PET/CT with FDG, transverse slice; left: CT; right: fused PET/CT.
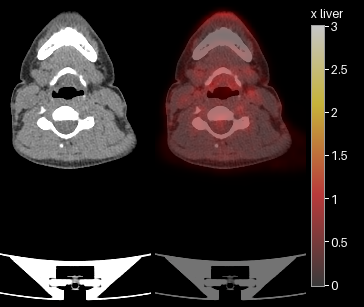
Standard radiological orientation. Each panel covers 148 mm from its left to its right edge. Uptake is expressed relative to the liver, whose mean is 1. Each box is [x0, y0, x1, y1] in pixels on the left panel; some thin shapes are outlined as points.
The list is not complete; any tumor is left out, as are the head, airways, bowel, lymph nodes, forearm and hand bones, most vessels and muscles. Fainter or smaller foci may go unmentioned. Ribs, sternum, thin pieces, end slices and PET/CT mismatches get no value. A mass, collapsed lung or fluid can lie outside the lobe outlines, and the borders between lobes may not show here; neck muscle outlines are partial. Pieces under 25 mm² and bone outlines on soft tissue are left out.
Level of the middle cervical spine.
Anatomy and uptake:
Cervical vertebrae (parts of two levels): [53, 106, 75, 118] and outline 87,116 92,116 93,125 89,128 79,129 70,137 62,137 53,131 50,126 37,123 40,118 47,119 57,132 62,135 69,135 77,128 79,121 and [37, 124, 49, 129]